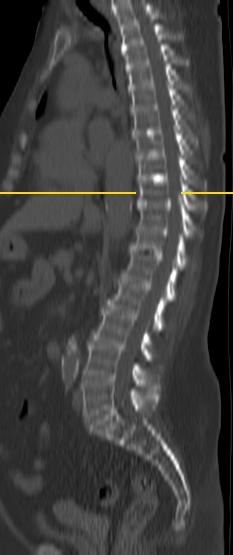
The yellow line on this side view shows where the following axial slice lies.
The slice is at T10.
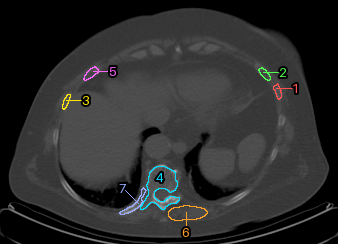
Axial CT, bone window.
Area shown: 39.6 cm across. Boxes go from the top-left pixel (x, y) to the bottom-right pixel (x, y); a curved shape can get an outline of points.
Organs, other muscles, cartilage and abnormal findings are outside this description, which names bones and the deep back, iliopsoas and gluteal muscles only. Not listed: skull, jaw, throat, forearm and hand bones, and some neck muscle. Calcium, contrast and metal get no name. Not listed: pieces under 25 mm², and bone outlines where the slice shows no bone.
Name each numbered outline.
1: left rib
2: left rib
3: right rib
4: T10
5: right rib
6: left paraspinal muscles
7: right rib
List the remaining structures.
Right paraspinal muscles: (132, 206) to (158, 219)
Right ribs: (54, 130) to (57, 146) and (62, 180) to (88, 206)
Left ribs: (278, 116) to (284, 126) and (270, 148) to (277, 161) and (222, 190) to (249, 205)